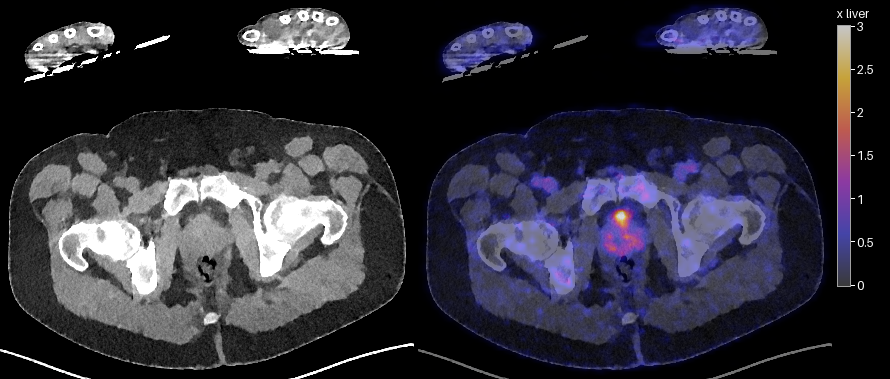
[18F]FDG PET/CT, axial view; left: CT; right: fused PET/CT.
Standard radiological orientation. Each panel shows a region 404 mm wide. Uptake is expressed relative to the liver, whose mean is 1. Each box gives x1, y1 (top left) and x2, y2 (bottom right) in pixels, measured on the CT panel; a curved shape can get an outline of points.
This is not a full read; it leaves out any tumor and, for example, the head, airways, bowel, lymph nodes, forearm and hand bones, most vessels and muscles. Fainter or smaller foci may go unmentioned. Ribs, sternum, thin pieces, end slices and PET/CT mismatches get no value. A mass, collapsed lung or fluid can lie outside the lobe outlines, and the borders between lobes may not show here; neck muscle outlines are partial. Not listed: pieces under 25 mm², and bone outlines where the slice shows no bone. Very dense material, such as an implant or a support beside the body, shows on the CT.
The slice passes through the pelvis.
The left femoral artery is at x1=271 y1=162 x2=276 y2=170. The right femoral artery is at x1=115 y1=177 x2=124 y2=185. Left femoral vein: x1=255 y1=163 x2=270 y2=179. The right femoral vein is at x1=125 y1=177 x2=139 y2=192. Left gluteus maximus, x1=231 y1=236 x2=361 y2=330, about 0.2 x liver. Right gluteus maximus, x1=54 y1=268 x2=194 y2=341, about 0.2 x liver. The left iliopsoas muscle is at x1=280 y1=163 x2=313 y2=195, about 0.2 x liver. The right iliopsoas muscle is at x1=94 y1=185 x2=117 y2=213, about 0.2 x liver. The left acetabulum and ischium are at outline 249,196 260,202 261,229 286,239 291,245 284,255 281,269 269,277 261,275 261,255, about 0.4 x liver. Left pubis x1=201 y1=175 x2=246 y2=208: about 0.7 x liver. Right ischium, x1=127 y1=242 x2=155 y2=295, about 0.6 x liver. The right pubis is at x1=163 y1=179 x2=197 y2=215, about 0.5 x liver. Coccyx or lowest sacrum at x1=206 y1=313 x2=215 y2=321. The left femur is at x1=264 y1=195 x2=347 y2=244, about 0.2 x liver. Right femur x1=58 y1=219 x2=139 y2=269: about 0.2 x liver.
There is also increased uptake at x1=197 y1=211 x2=208 y2=224 (peak above the display maximum of 3 x liver).